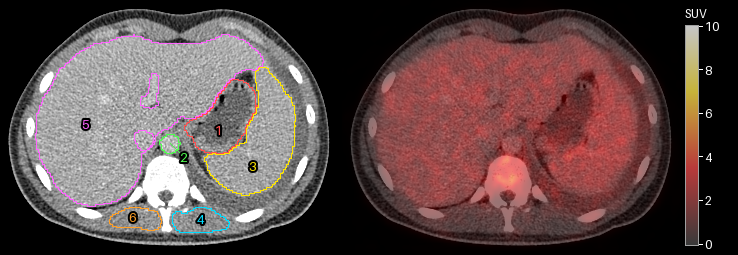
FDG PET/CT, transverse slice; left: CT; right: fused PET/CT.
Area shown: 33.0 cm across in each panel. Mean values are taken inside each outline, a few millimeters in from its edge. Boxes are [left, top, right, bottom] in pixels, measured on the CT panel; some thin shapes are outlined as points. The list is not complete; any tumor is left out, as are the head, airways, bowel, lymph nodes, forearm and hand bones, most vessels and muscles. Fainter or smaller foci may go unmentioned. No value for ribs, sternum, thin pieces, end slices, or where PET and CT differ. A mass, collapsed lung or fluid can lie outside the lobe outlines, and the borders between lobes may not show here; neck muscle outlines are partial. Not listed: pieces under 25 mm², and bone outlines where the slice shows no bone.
Abdomen.
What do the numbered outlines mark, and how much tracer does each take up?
1: stomach, SUVmean 1.8, similar to the liver
2: aorta, SUVmean 2.0, similar to the liver
3: spleen, SUVmean 2.6, above the liver
4: left deep back muscles, SUVmean 0.7
5: liver, SUVmean 2.1
6: right deep back muscles, SUVmean 0.8
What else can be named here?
Inferior vena cava: [135, 131, 152, 149]; SUVmean 1.9, similar to the liver
Portal and splenic vein: [141, 74, 157, 106]
Vertebrae (parts of two levels): [142, 156, 188, 204] and [161, 210, 169, 230]; SUVmean 3.3
Right ribs: [41, 73, 52, 90] and [27, 120, 32, 135] and [36, 165, 49, 189] and [128, 187, 143, 202] and [76, 208, 98, 216]
Left ribs: [289, 65, 300, 81] and [307, 105, 314, 122] and [295, 156, 306, 181] and [189, 186, 205, 201] and [238, 210, 262, 221]